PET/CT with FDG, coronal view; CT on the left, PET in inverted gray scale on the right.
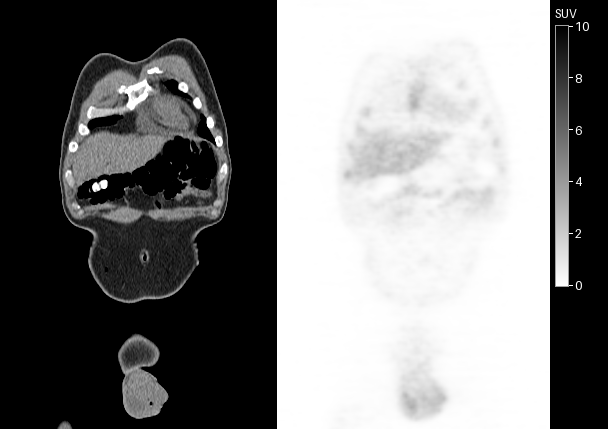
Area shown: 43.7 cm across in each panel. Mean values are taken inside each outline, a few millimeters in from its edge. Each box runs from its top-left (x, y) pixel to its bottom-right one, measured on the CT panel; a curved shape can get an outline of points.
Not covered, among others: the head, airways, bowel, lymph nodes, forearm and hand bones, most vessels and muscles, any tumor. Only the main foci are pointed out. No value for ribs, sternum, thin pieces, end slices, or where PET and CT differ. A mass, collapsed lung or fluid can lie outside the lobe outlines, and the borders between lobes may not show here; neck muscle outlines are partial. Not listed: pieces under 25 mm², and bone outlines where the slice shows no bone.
The plane lies in the front part of the trunk.
On this slice:
Liver: (72, 131) to (167, 184); SUVmean 2.1
Right middle lobe: (88, 116) to (118, 126)
Left upper lobe: (197, 116) to (212, 138) and outline (169, 81) (176, 82) (176, 89) (187, 96) (179, 95) (178, 93) (175, 93) (174, 91) (169, 89) (166, 85) (166, 82)
Right ventricle: (152, 99) to (186, 126); SUVmean 1.2, below the liver
Sternum: (127, 79) to (148, 108)
Right ribs: (87, 109) to (90, 117) and (79, 126) to (87, 134) and (69, 142) to (76, 151) and (65, 170) to (70, 175)
Left ribs: (179, 82) to (186, 93) and (194, 99) to (200, 108) and (207, 118) to (212, 128) and (215, 137) to (221, 145) and (220, 163) to (226, 171)